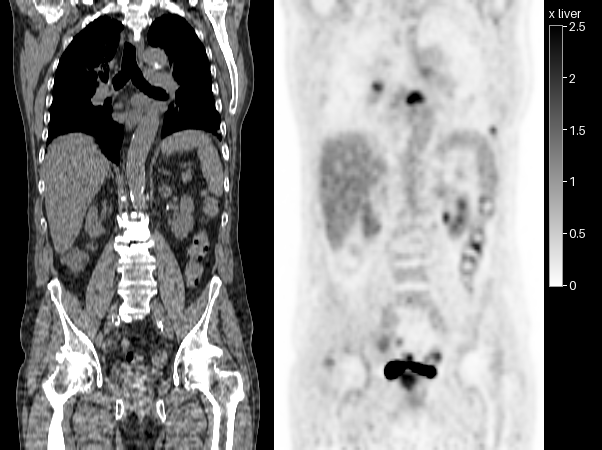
PET/CT with FDG, coronal view; left: CT; right: PET, darker meaning more uptake.
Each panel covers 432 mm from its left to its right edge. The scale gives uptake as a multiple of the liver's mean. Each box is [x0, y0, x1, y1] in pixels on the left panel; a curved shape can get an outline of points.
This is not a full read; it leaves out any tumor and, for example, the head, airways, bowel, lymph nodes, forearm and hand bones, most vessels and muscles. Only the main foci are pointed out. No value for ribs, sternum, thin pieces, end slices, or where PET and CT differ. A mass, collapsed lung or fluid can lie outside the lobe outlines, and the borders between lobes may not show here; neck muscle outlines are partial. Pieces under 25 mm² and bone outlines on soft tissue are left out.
The plane lies in the middle of the trunk.
| Structure | Location | Uptake |
|---|---|---|
| left adrenal gland | [159, 169, 164, 174] | - |
| right adrenal gland | [106, 169, 112, 177] | - |
| urinary bladder | [113, 366, 123, 377] and [137, 372, 150, 380] | peak above 2.5 times the liver's mean, the top of the scale |
| left kidney | [172, 197, 193, 236] and [160, 184, 171, 199] | mean uptake 1.3 times the liver's |
| right kidney | [84, 206, 101, 236] | mean uptake 1.3 times the liver's |
| liver | [43, 134, 109, 252] | mean uptake on this slice 1.1 times the whole liver's mean |
| left lower lobe | [161, 94, 219, 136] | mean uptake 0.3 times the liver's |
| right lower lobe | [47, 106, 122, 165] | mean uptake 0.3 times the liver's |
| right middle lobe | [50, 91, 93, 111] | mean uptake 0.2 times the liver's |
| left upper lobe | [148, 12, 212, 99] | mean uptake 0.2 times the liver's |
| right upper lobe | [53, 16, 122, 93] | mean uptake 0.2 times the liver's |
| pancreas | [182, 172, 190, 180] | - |
| spleen | [161, 131, 222, 196] | mean uptake 0.8 times the liver's |
| left atrium | [129, 109, 139, 118] | - |
| aorta | [127, 109, 159, 205] and [146, 47, 166, 68] | mean uptake 0.8 times the liver's |
| left iliac vein | [149, 300, 172, 336] | mean uptake 0.7 times the liver's |
| right iliac vein | [104, 306, 115, 333] | - |
| pulmonary artery | [152, 75, 176, 90] and [100, 91, 112, 99] | mean uptake 0.7 times the liver's |
| left gluteus medius | [218, 291, 241, 365] | mean uptake 0.3 times the liver's |
| right gluteus medius | [28, 297, 51, 377] | mean uptake 0.4 times the liver's |
| left gluteus minimus | outline 211,312 217,312 219,336 224,346 227,347 231,359 230,368 226,368 224,365 221,350 211,343 207,330 | mean uptake 0.4 times the liver's |
| right gluteus minimus | [42, 309, 64, 371] | mean uptake 0.5 times the liver's |
| left iliopsoas | [155, 237, 208, 336] | mean uptake 0.3 times the liver's |
| right iliopsoas | [63, 244, 115, 336] and [64, 406, 68, 411] | mean uptake 0.4 times the liver's |
| left ilium and acetabulum | outline 212,278 219,278 221,283 218,296 213,300 213,305 210,309 206,336 208,343 212,344 213,349 218,350 218,352 215,355 207,355 206,358 195,358 194,361 189,362 186,368 181,368 178,372 176,386 173,383 174,362 184,337 198,324 203,312 206,311 | mean uptake 0.4 times the liver's |
| left inferior pubic (ischiopubic) ramus | [156, 400, 165, 421] | - |
| right ilium and acetabulum | outline 53,278 58,281 60,299 66,315 88,337 96,353 99,371 101,372 101,386 97,386 97,375 91,374 88,368 74,365 73,361 59,361 65,337 58,309 48,290 48,284 | mean uptake 0.6 times the liver's |
| right inferior pubic (ischiopubic) ramus | [116, 400, 123, 418] | - |
| right clavicle | [83, 0, 91, 2] | - |
| left femur | [184, 356, 243, 449] | mean uptake 0.3 times the liver's |
| right femur | [42, 359, 93, 449] | mean uptake 0.3 times the liver's |
| left humerus | [211, 0, 226, 5] | - |
| right humerus | [33, 0, 63, 15] | mean uptake 0.2 times the liver's |
| left scapula | outline 202,0 210,0 215,6 226,6 224,27 237,75 237,102 232,115 230,111 230,100 232,99 230,72 212,22 204,11 and [189, 0, 197, 5] | mean uptake 0.5 times the liver's |
| right scapula | [45, 9, 62, 21] and [70, 0, 77, 5] | - |
| vertebrae (parts of 7 levels) | [118, 0, 160, 24] and [130, 22, 145, 36] and [131, 212, 136, 218] and [118, 222, 150, 243] and [116, 244, 153, 265] and [119, 266, 155, 286] and [118, 287, 156, 311] | mean uptake 0.6 times the liver's |
| right ribs | [103, 3, 115, 11] and [82, 12, 99, 27] and [64, 37, 71, 49] and [53, 59, 58, 68] and [48, 78, 52, 90] and [46, 97, 51, 105] and [44, 112, 49, 124] and [42, 131, 47, 140] and [40, 150, 43, 161] and [39, 181, 43, 193] and [41, 219, 46, 227] | - |
| left ribs | [160, 0, 183, 15] and [195, 31, 202, 40] and [206, 50, 211, 58] and [211, 66, 215, 77] and [212, 84, 217, 93] and [216, 100, 221, 111] and [220, 122, 225, 133] and [222, 147, 227, 158] and [225, 178, 228, 190] and [222, 212, 227, 227] | - |
On PET there is increased uptake at [110, 356, 161, 386], in or next to the urinary bladder (peak above 2.5 times the liver's mean, the top of the scale).
There is a focus of increased uptake in the chest, near the midline (peak above 2.5 times the liver's mean, the top of the scale), at [132, 91, 150, 105]. There is a focus of increased uptake in the chest, right of the midline, next to the pulmonary artery and the right upper lobe (peak uptake 2.0 times the liver's mean), at [99, 84, 107, 90].